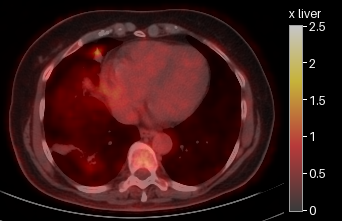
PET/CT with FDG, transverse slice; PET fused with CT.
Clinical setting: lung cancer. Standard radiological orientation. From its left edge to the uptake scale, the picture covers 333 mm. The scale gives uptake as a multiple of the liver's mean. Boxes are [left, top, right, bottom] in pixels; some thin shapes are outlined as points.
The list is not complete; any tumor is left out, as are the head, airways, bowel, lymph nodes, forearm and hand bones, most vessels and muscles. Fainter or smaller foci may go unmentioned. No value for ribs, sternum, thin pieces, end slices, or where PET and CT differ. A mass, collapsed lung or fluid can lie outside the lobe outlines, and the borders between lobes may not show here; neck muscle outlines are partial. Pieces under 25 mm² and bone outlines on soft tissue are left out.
Chest.
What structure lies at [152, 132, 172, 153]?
Aorta, about 0.8 x liver.
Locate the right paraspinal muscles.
At [107, 187, 139, 201].
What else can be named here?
Vertebrae (parts of two levels): [119, 144, 167, 191] and [141, 192, 145, 200]; about 1.0 x liver
Right ventricle: [116, 42, 178, 90]; about 0.6 x liver
Right ribs: [63, 42, 80, 57] and [42, 66, 51, 81] and [40, 99, 44, 120] and [42, 141, 53, 164] and [77, 186, 109, 192]
Left ventricle: [151, 53, 202, 115]; about 0.6 x liver
Left atrium: [150, 106, 162, 118]
IVC: [113, 109, 137, 122]
Left ribs: [209, 44, 228, 61] and [236, 72, 244, 87] and [241, 101, 245, 120] and [223, 142, 238, 171] and [168, 181, 196, 190]
Lower lobe of the left lung: [163, 81, 240, 184]; about 0.3 x liver
Left paraspinal muscles: [147, 187, 178, 199]
Lower lobe of the right lung: [44, 85, 139, 185]; about 0.4 x liver
Middle lobe of the right lung: [46, 45, 99, 105] and [97, 39, 119, 53]; about 0.4 x liver
Heart muscle: outline 184,46 195,49 204,57 208,66 208,80 195,108 185,117 170,121 163,116 185,107 200,85 203,71 199,59 189,52 182,52 174,57 154,88 150,102 146,96 146,88 162,61
Upper lobe of the left lung: outline 190,36 218,54 237,81 224,81 210,89 213,72 209,59 190,41
Right atrium: [104, 68, 143, 119]; about 0.8 x liver
Sternum: [135, 31, 144, 35]